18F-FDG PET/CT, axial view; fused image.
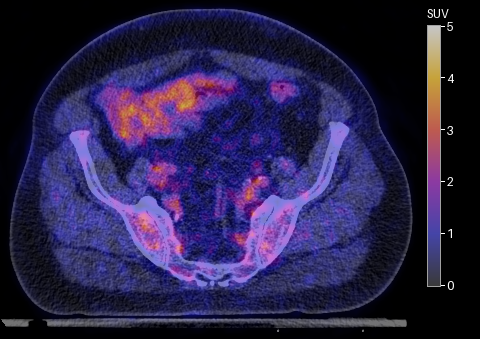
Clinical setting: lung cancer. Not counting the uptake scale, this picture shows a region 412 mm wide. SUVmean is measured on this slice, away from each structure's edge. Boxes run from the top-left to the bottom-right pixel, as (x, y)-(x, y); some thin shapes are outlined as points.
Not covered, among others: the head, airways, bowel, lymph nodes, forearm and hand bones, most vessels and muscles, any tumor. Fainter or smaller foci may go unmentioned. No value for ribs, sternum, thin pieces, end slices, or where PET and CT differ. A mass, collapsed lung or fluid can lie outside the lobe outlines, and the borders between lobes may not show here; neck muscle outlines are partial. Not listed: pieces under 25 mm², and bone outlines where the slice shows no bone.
Pelvis.
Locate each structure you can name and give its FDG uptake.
| Structure | Location | Uptake |
|---|---|---|
| left iliac artery | (258, 176)-(269, 186) | - |
| right iliac artery | (156, 162)-(175, 174) | - |
| left iliac vein | (243, 182)-(262, 200) | SUVmean 2.5 |
| right iliac vein | (152, 169)-(166, 183) | - |
| left gluteus maximus | (258, 242)-(366, 292) | SUVmean 0.6 |
| right gluteus maximus | (55, 246)-(169, 291) | SUVmean 0.6 |
| left gluteus medius | (293, 147)-(379, 251) | SUVmean 0.8 |
| right gluteus medius | (41, 155)-(131, 251) | SUVmean 0.8 |
| left gluteus minimus | (327, 138)-(354, 191) | SUVmean 0.7 |
| right gluteus minimus | outline (67, 147) (74, 152) (86, 185) (109, 211) (87, 200) (79, 192) (62, 157) | SUVmean 0.7 |
| left iliopsoas | (272, 126)-(332, 197) | SUVmean 0.8 |
| right iliopsoas | (90, 146)-(152, 201) | SUVmean 0.8 |
| left ilium | outline (330, 122) (342, 122) (348, 127) (348, 132) (340, 144) (328, 185) (300, 207) (285, 246) (268, 265) (263, 266) (259, 247) (261, 232) (272, 212) (272, 198) (292, 199) (302, 195) (318, 178) (332, 148) | SUVmean 1.6 |
| right ilium | outline (76, 130) (88, 132) (86, 148) (95, 174) (110, 195) (129, 206) (143, 198) (148, 199) (146, 212) (162, 232) (165, 244) (162, 263) (156, 265) (144, 255) (133, 241) (121, 213) (93, 194) (70, 138) (70, 133) | SUVmean 1.7 |
| sacrum | outline (264, 201) (271, 202) (271, 211) (263, 222) (258, 242) (262, 268) (245, 282) (230, 278) (228, 285) (223, 286) (217, 280) (212, 285) (207, 280) (201, 286) (194, 278) (184, 280) (164, 268) (166, 241) (149, 214) (147, 206) (150, 202) (168, 215) (172, 235) (178, 242) (178, 254) (186, 261) (238, 264) (246, 258) (246, 241) (252, 229) (253, 213) | SUVmean 1.3 |